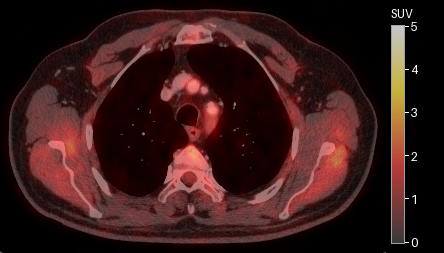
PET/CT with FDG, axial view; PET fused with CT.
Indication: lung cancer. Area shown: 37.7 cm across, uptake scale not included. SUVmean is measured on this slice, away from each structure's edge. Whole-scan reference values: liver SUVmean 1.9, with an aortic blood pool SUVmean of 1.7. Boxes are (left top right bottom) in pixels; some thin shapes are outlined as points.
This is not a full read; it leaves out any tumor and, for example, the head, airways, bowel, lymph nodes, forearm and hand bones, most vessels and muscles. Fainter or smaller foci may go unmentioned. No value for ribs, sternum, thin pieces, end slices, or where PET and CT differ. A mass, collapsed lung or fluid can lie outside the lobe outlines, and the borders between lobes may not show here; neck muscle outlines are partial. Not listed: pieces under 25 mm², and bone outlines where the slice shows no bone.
Thoracic level.
Outlined structures:
Left upper lobe: (189 44 291 190); SUVmean 0.3, well below the liver
Right upper lobe: (93 48 188 195); SUVmean 0.3, well below the liver
Left deep back muscles: (193 195 223 217); SUVmean 0.7
Right deep back muscles: (155 193 186 215); SUVmean 0.7
Left scapula: outline 325,142 332,143 334,149 319,160 310,184 291,200 287,216 281,217 280,214 290,198 308,183 321,146
Right scapula: outline 52,140 63,143 65,164 73,174 75,186 100,213 100,216 93,216 89,213 87,204 71,183 70,175 63,164 62,153 49,145
Sternum: (176 25 210 43)
Vertebrae (parts of two levels): (175 147 206 167) and outline 173,170 188,170 178,178 187,188 198,181 198,176 190,170 203,171 203,178 217,191 220,200 213,200 211,195 198,187 189,192 185,189 173,190 165,200 159,200 159,193 173,180
Right ribs: (112 45 149 84) and (85 124 91 147) and (165 166 172 183) and (92 167 108 194)
Left ribs: (238 42 277 87) and (292 128 297 157) and (206 168 221 189) and (252 178 283 203)